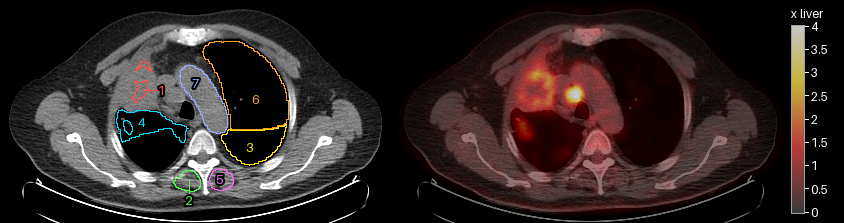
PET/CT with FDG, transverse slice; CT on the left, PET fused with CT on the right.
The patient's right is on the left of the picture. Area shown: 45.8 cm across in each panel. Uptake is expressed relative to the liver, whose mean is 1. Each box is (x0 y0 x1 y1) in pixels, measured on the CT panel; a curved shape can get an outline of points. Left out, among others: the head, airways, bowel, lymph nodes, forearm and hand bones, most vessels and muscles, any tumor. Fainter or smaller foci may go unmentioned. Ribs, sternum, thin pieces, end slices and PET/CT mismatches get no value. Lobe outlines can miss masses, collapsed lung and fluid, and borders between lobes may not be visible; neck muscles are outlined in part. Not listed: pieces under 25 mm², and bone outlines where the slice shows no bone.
The slice passes through the chest.
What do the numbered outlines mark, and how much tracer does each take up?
1: right middle lobe
2: right deep back muscles, mean uptake 0.4 times the liver's
3: left lower lobe, mean uptake 0.2 times the liver's
4: right upper lobe, mean uptake 0.5 times the liver's outside the focus
5: left deep back muscles, mean uptake 0.4 times the liver's
6: left upper lobe, mean uptake 0.2 times the liver's
7: aorta, mean uptake 0.7 times the liver's
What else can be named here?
Right lower lobe: (122 129 183 169); mean uptake 0.4 times the liver's
Left scapula: outline 321,136 330,138 330,143 319,146 302,169 284,177 276,188 260,186 262,183 277,180 300,169 312,154
Right scapula: outline 73,133 79,135 85,155 98,169 117,179 131,180 134,186 127,183 113,185 107,174 98,171 85,158 81,146 77,142 67,139 67,136
Sternum: (178 28 206 44)
Vertebrae (parts of two levels): (188 130 215 155) and outline 216,160 218,163 211,168 206,177 205,187 207,192 204,193 204,184 201,176 188,163 204,165 and (189 160 195 163); mean uptake 1.0 times the liver's
Right ribs: (112 133 122 157) and (173 153 187 169) and (135 172 154 180)
Left ribs: (288 88 295 128) and (262 157 281 171)
Focal uptake in the chest, right of the midline, next to the aorta, at (168 84 188 106): peak above 4 times the liver's mean, the top of the scale. An area of increased uptake lies in the chest, right of the midline, next to the right middle lobe and the right upper lobe, covering (124 62 160 110); peak uptake 2.6 times the liver's mean. There is a focus of increased uptake at the edge of the right upper lobe (peak uptake 2.0 times the liver's mean), at (122 119 136 137).